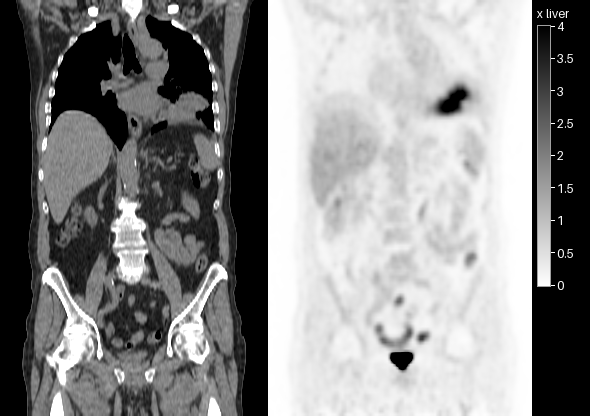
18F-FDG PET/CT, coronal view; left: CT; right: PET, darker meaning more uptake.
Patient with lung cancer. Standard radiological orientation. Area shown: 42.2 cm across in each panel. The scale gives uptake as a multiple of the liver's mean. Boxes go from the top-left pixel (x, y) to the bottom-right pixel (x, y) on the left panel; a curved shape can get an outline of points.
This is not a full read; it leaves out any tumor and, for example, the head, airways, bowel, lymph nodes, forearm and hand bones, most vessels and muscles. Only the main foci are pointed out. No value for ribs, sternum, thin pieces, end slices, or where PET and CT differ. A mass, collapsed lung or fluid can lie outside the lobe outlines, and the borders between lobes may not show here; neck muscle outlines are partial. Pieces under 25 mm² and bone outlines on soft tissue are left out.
The plane lies in the middle of the trunk.
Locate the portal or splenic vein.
At (167, 156) to (172, 162).
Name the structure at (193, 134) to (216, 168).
Spleen, about 0.9 x liver.
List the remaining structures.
Left iliac bone and acetabulum: outline (210, 266) (222, 266) (226, 272) (226, 277) (220, 277) (219, 281) (215, 282) (204, 300) (204, 306) (200, 313) (202, 331) (187, 331) (186, 334) (181, 335) (179, 340) (172, 340) (171, 356) (168, 356) (166, 350) (170, 325) (177, 316) (180, 316) (190, 306) (192, 300) (202, 290); about 0.4 x liver
Right gluteus medius: (34, 288) to (51, 346); about 0.5 x liver
Left adrenal: (144, 156) to (152, 168)
Left atrium: (120, 88) to (157, 115); about 0.8 x liver
Left ischiopubic ramus: (144, 369) to (154, 381)
Right femur: outline (74, 332) (80, 332) (81, 335) (87, 335) (88, 338) (91, 338) (93, 352) (90, 359) (83, 356) (82, 359) (74, 363) (72, 368) (67, 369) (63, 387) (60, 388) (63, 415) (51, 415) (52, 403) (56, 391) (60, 387) (59, 366) (56, 365) (55, 368) (51, 368) (47, 357) (53, 356) (65, 335) (73, 335); about 0.2 x liver
Right ribs: (84, 22) to (94, 30) and (70, 38) to (76, 46) and (58, 56) to (62, 65) and (53, 72) to (56, 80) and (49, 88) to (53, 96) and (45, 103) to (50, 112) and (46, 116) to (50, 127) and (42, 138) to (46, 149) and (39, 169) to (42, 180) and (43, 203) to (47, 212)
Left clavicle: (168, 6) to (176, 12)
Left kidney: (166, 200) to (171, 205)
Left iliac artery: (152, 282) to (159, 287) and (164, 307) to (168, 309)
Right ischiopubic ramus: (114, 369) to (124, 384)
Right kidney: (84, 206) to (97, 227)
Right iliopsoas muscle: (69, 256) to (105, 318) and (66, 372) to (72, 384); about 0.5 x liver
Left ribs: (172, 16) to (184, 30) and (193, 34) to (199, 43) and (204, 50) to (209, 58) and (209, 66) to (213, 71) and (212, 81) to (216, 90) and (212, 103) to (218, 112) and (214, 119) to (219, 130) and (215, 144) to (219, 155) and (218, 169) to (221, 180) and (214, 200) to (218, 209)
Lower lobe of the left lung: (151, 122) to (166, 133) and (205, 119) to (213, 127)
Right clavicle: (89, 9) to (97, 15)
Left femur: (175, 332) to (209, 365) and (208, 397) to (220, 415); about 0.2 x liver
Right external iliac or femoral vein: (98, 319) to (102, 327)
Bladder: (120, 350) to (146, 362); peak above the display maximum of 4 x liver
Right iliac vein: (108, 272) to (114, 281)
Lower lobe of the right lung: outline (107, 94) (113, 94) (116, 100) (116, 108) (125, 116) (127, 127) (125, 140) (120, 149) (114, 143) (111, 134) (108, 133) (106, 125) (96, 115) (84, 112) (83, 108) (64, 108) (63, 112) (59, 112) (55, 116) (50, 127) (53, 97) (97, 97) (98, 100) (102, 100); about 0.5 x liver
Left iliopsoas muscle: outline (153, 247) (156, 247) (158, 252) (164, 256) (164, 259) (176, 275) (181, 294) (193, 294) (204, 275) (201, 290) (187, 303) (187, 306) (179, 315) (172, 315) (169, 300) (158, 281) (153, 259) and (198, 372) to (205, 384); about 0.4 x liver
Right iliac artery: outline (106, 278) (109, 278) (109, 281) (112, 282) (112, 290) (116, 302) (112, 309) (108, 309) (107, 312) (103, 312) (101, 318) (98, 318) (100, 310) (106, 310) (113, 302) (111, 291) (105, 284)
Liver: (43, 109) to (112, 224); here 1.1 times the whole liver's mean
Left gluteus medius: (215, 282) to (230, 337); about 0.3 x liver
Left gluteus minimus: (204, 294) to (220, 340); about 0.3 x liver
Vertebrae (parts of six levels): (122, 0) to (141, 8) and (128, 9) to (138, 18) and (117, 203) to (138, 224) and (113, 225) to (144, 246) and (118, 250) to (146, 271) and (123, 272) to (138, 277); about 0.8 x liver
Pulmonary artery: (106, 78) to (130, 90) and (147, 66) to (164, 77); about 0.8 x liver
Left external iliac vein: (163, 310) to (168, 318)
Middle lobe of the right lung: (62, 88) to (102, 99) and (54, 94) to (59, 96)
Aorta: (119, 134) to (137, 196) and (140, 41) to (162, 58); about 0.8 x liver
Right iliac bone and acetabulum: outline (51, 266) (54, 269) (58, 269) (64, 287) (75, 306) (85, 316) (92, 319) (96, 325) (99, 346) (102, 350) (100, 359) (98, 359) (96, 347) (92, 346) (88, 340) (84, 340) (83, 337) (67, 337) (64, 334) (68, 318) (65, 307) (54, 288) (43, 281) (43, 272) (46, 269) (50, 269); about 0.5 x liver
Upper lobe of the left lung: outline (147, 16) (152, 16) (157, 22) (170, 22) (180, 31) (190, 34) (192, 40) (203, 50) (207, 68) (209, 69) (210, 87) (212, 88) (212, 102) (210, 103) (212, 106) (212, 121) (210, 118) (208, 121) (210, 118) (210, 94) (201, 80) (194, 80) (193, 77) (187, 77) (186, 74) (177, 74) (173, 83) (169, 83) (168, 87) (163, 91) (163, 96) (159, 93) (158, 88) (164, 87) (164, 81) (171, 81) (172, 78) (166, 77) (169, 71) (166, 50) (157, 37) (151, 37) (146, 24); about 0.3 x liver
Right gluteus minimus: (51, 291) to (64, 337); about 0.4 x liver
Upper lobe of the right lung: (56, 22) to (121, 96); about 0.3 x liver
Left iliac vein: (141, 275) to (151, 284)
Increased uptake in or close to the bladder lies at (122, 350) to (145, 371); peak above the display maximum of 4 x liver.
Increased uptake in the chest, left of the midline covers (166, 81) to (204, 115) (peak above the display maximum of 4 x liver).
There is increased uptake outside the named organs at (150, 335) to (158, 340) and (128, 297) to (132, 302) (highest among them: up to 3.2 x liver). Uptake is also increased at (136, 328) to (143, 340), (113, 338) to (121, 343) and (109, 325) to (112, 331) (highest among them: up to 2.7 x liver).